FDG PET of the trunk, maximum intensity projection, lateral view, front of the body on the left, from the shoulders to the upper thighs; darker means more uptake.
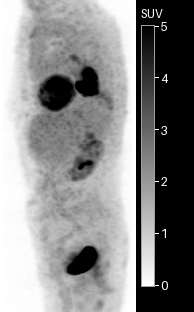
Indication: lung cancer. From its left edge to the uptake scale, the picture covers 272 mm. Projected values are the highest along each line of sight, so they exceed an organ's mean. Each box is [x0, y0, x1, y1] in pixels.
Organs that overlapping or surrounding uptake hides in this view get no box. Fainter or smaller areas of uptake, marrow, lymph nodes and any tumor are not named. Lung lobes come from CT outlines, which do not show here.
| Structure | Location | Uptake |
|---|---|---|
| heart | [28, 58, 87, 120] | peak above the display maximum of SUV 5 |
| liver | [25, 94, 110, 177] | around SUV 2.4 as projected |
| bladder | [62, 245, 98, 276] | peak above the display maximum of SUV 5 |
| kidney region | [61, 124, 104, 185] | peak above the display maximum of SUV 5 |
Increased uptake at the level of the chest covers [67, 53, 106, 98] (peak above the display maximum of SUV 5).
Further areas of uptake project over the abdomen or pelvis at [83, 245, 90, 251]; peak above the display maximum of SUV 5.